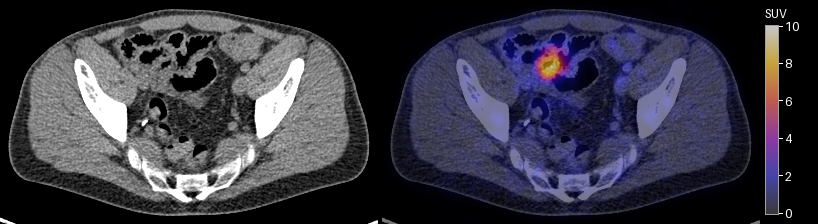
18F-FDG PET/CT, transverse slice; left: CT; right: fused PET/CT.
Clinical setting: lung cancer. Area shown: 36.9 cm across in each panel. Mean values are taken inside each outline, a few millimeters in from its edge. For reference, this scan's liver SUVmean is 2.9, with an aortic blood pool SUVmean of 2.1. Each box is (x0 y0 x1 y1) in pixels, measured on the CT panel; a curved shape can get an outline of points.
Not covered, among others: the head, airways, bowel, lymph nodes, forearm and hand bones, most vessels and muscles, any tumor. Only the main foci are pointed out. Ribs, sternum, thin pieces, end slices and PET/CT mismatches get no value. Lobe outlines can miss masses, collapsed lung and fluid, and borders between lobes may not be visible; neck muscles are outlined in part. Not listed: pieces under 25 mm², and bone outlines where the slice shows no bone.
The slice passes through the pelvis.
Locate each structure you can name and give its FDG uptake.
Left external iliac artery: (241 63 249 71). Right external iliac artery at (130 63 138 71). Left external iliac vein at (232 75 245 94). The right external iliac vein is at (136 72 148 88). Left gluteus maximus, outline 339,128 343,128 343,147 328,162 273,177 249,190 235,191 233,188 236,181 275,155 305,148, SUVmean 0.6. The right gluteus maximus is at outline 36,137 66,141 108,158 138,175 151,193 142,196 111,180 52,164 36,151, SUVmean 0.6. Left gluteus medius, (272 54 343 148), SUVmean 0.6. The right gluteus medius is at outline 47,60 54,63 58,97 66,113 103,140 109,150 80,140 45,139 33,131 33,78 39,66, SUVmean 0.5. The left gluteus minimus is at (287 60 315 122), SUVmean 0.7. Right gluteus minimus, outline 62,54 71,61 78,96 100,130 76,117 65,105 59,79 59,57, SUVmean 0.7. Left iliopsoas (244 38 298 94): SUVmean 0.8. Right iliopsoas, (78 42 135 100), SUVmean 0.6. Left ilium (255 58 303 137) and (247 151 252 160): SUVmean 1.0. The right ilium is at (75 60 126 140) and (129 151 137 164), SUVmean 1.0. Sacrum outline 238,158 240,167 234,179 203,199 196,197 199,192 194,188 185,191 188,200 178,199 168,191 155,190 142,168 142,161 146,161 150,169 168,172 163,177 172,189 176,188 176,175 205,174 206,184 212,186 218,179 218,174 213,171 225,168: SUVmean 1.0.
Further areas of uptake in the abdomen or pelvis: (155 48 182 79); peak SUV 8.7 in this picture.